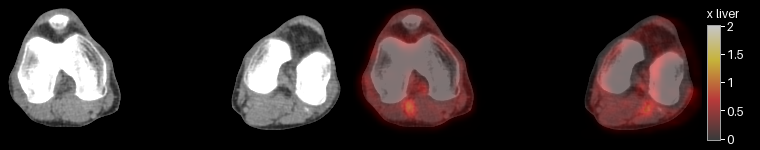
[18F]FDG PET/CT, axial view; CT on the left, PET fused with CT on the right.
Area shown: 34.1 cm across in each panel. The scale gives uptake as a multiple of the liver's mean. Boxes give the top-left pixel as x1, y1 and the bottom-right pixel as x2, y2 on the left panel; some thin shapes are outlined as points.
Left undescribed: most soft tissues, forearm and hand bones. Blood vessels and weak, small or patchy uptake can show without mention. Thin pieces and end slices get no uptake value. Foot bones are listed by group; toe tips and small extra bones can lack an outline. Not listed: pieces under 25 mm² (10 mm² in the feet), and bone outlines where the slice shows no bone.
Level of the knees.
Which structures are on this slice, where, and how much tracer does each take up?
[{"structure": "left femur", "location": "x1=245 y1=39 x2=291 y2=93 and x1=295 y1=51 x2=330 y2=105", "uptake": "mean uptake 0.2 times the liver's"}, {"structure": "right femur", "location": "x1=18 y1=34 x2=106 y2=103", "uptake": "mean uptake 0.1 times the liver's"}, {"structure": "right patella", "location": "x1=48 y1=14 x2=69 y2=30"}]